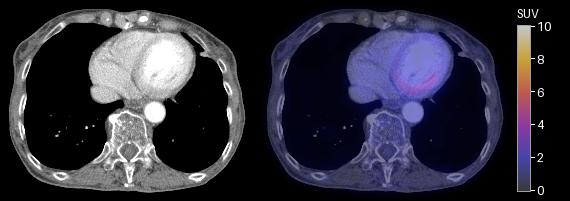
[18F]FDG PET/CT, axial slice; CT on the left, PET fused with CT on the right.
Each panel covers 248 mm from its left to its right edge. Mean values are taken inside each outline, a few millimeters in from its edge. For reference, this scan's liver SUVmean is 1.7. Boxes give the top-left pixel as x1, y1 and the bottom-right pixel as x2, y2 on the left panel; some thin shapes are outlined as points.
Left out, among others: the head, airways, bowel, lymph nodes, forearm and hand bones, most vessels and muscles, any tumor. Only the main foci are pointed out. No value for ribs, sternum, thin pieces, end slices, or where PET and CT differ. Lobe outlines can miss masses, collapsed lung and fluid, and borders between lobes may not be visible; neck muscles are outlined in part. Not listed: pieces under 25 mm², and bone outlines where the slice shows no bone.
The slice passes through the chest.
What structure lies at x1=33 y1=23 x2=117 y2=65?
Right middle lobe, SUVmean 0.3, well below the liver.
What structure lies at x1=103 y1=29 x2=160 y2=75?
Right ventricle, SUVmean 1.5, similar to the liver.
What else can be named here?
Inferior vena cava: x1=90 y1=86 x2=117 y2=102
Left ventricle: x1=143 y1=39 x2=186 y2=88; SUVmean 1.9, similar to the liver
Right atrium: x1=90 y1=54 x2=128 y2=93; SUVmean 1.5, similar to the liver
Aorta: x1=144 y1=102 x2=165 y2=122; SUVmean 1.6, similar to the liver
Right deep back muscles: x1=78 y1=166 x2=123 y2=184; SUVmean 0.7
Left deep back muscles: x1=135 y1=168 x2=180 y2=185; SUVmean 0.8
Right lower lobe: x1=24 y1=57 x2=123 y2=168; SUVmean 0.4, well below the liver
Left lower lobe: x1=153 y1=57 x2=228 y2=171; SUVmean 0.4, well below the liver
Right ribs: x1=46 y1=23 x2=63 y2=38 and x1=23 y1=62 x2=29 y2=78 and x1=20 y1=96 x2=26 y2=115 and x1=20 y1=123 x2=25 y2=139 and x1=94 y1=143 x2=109 y2=161 and x1=29 y1=154 x2=40 y2=168 and x1=53 y1=172 x2=68 y2=179
Vertebrae (parts of two levels): x1=104 y1=111 x2=149 y2=168 and x1=124 y1=163 x2=134 y2=182; SUVmean 1.2
Left upper lobe: x1=186 y1=36 x2=202 y2=62
Myocardium: outline 163,32 179,34 188,40 194,51 194,65 191,76 179,91 158,98 137,87 132,71 144,46; SUVmean 2.2, above the liver
Left ribs: x1=193 y1=37 x2=206 y2=48 and x1=218 y1=60 x2=225 y2=71 and x1=224 y1=83 x2=231 y2=95 and x1=227 y1=108 x2=231 y2=122 and x1=223 y1=142 x2=231 y2=159 and x1=149 y1=146 x2=154 y2=155 and x1=189 y1=174 x2=203 y2=181